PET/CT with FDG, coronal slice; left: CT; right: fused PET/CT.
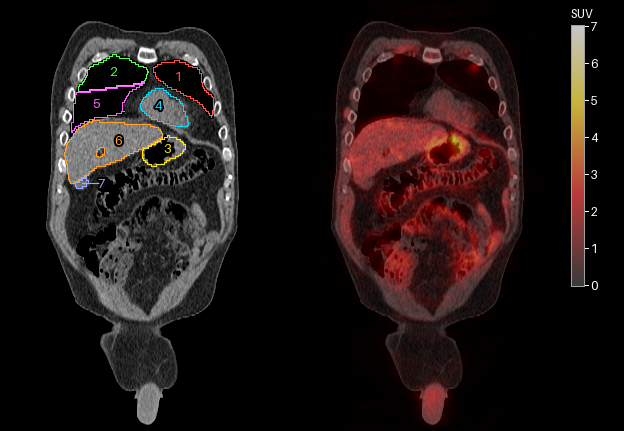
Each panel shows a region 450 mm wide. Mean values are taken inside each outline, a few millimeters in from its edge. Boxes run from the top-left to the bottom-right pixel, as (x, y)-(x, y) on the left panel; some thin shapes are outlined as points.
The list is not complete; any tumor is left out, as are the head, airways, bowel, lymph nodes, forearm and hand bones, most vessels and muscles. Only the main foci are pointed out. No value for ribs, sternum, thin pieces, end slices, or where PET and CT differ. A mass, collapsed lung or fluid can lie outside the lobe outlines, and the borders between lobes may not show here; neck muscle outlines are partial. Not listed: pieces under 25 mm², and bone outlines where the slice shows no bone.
The plane lies in the front part of the trunk.
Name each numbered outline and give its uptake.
1: left upper lobe, SUVmean 0.4
2: right upper lobe, SUVmean 0.4
3: stomach, SUVmean 2.4; in or next to it: peak SUV 5.0 in this picture
4: right ventricle, SUVmean 1.0
5: right middle lobe, SUVmean 0.3
6: liver, SUVmean 2.0
7: gallbladder
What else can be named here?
Sternum: (137, 47)-(155, 63)
Right ribs: (92, 52)-(102, 61) and (78, 67)-(85, 81) and (68, 88)-(74, 100) and (62, 111)-(70, 123) and (59, 131)-(67, 143) and (59, 157)-(64, 171)
Left ribs: (186, 56)-(197, 65) and (203, 77)-(211, 89) and (214, 101)-(220, 115) and (218, 126)-(226, 138) and (222, 148)-(229, 158)